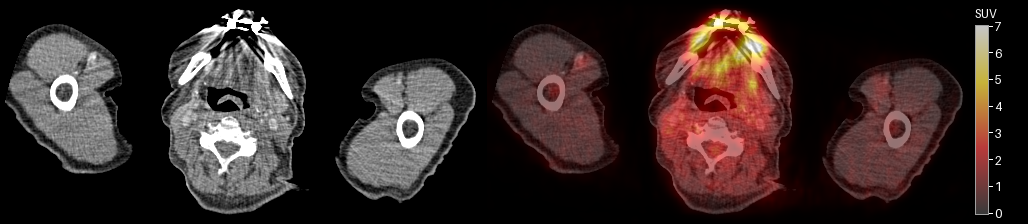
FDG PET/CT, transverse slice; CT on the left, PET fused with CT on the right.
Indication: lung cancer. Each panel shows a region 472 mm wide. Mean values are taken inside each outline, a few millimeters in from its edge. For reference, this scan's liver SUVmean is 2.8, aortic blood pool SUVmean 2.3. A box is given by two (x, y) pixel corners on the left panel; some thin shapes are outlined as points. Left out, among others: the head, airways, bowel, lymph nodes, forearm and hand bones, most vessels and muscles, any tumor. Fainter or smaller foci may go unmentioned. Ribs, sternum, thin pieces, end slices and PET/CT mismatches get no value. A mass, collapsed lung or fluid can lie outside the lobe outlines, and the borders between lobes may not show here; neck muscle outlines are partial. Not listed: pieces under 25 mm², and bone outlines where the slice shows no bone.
Level of the middle cervical spine.
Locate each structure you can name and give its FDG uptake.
Outlined structures:
- Left humerus: (397, 110)-(423, 148); mean SUV 0.9
- Right humerus: (51, 74)-(77, 110); mean SUV 1.0
- Cervical vertebrae (parts of two levels): (223, 117)-(237, 125) and outline (209, 125) (212, 128) (219, 125) (228, 131) (237, 128) (241, 132) (250, 131) (242, 137) (244, 140) (254, 138) (251, 142) (254, 143) (253, 153) (238, 154) (228, 162) (227, 171) (218, 173) (221, 163) (217, 155) (200, 144) (203, 132) (214, 133); mean SUV 1.7
Increased uptake at the level of the middle of the neck, over 4 cm in front of the spine covers (204, 16)-(279, 76) (peak above the display maximum of SUV 7). There is a focus of increased uptake at the level of the middle of the neck, left of the midline, in front of the spine (SUV up to 4.8 here), at (261, 77)-(269, 91).